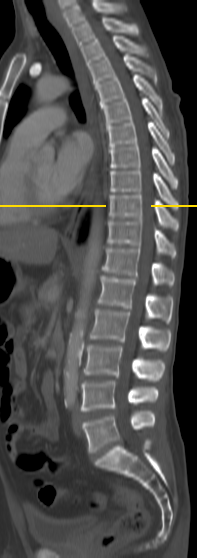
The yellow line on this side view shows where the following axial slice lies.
The line runs through the body of T10.
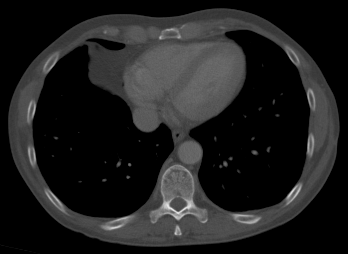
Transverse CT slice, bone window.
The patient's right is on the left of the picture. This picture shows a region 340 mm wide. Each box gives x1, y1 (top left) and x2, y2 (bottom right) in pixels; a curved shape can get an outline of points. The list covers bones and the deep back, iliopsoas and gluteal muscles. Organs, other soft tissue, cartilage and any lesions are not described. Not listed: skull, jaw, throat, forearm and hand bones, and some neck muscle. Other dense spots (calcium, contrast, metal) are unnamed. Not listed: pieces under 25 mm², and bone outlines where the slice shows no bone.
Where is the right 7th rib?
At x1=27 y1=101 x2=35 y2=123.
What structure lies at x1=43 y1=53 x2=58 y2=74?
Right 6th rib.
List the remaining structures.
Left 10th rib: x1=230 y1=213 x2=260 y2=223
Right 8th rib: x1=28 y1=145 x2=35 y2=168
Right 10th rib: x1=102 y1=215 x2=134 y2=229
Left 9th rib: x1=284 y1=184 x2=301 y2=206
T10 vertebra: x1=150 y1=164 x2=207 y2=223
Left 6th rib: x1=285 y1=47 x2=300 y2=66
Right 9th rib: x1=45 y1=189 x2=69 y2=215
Left deep back muscles: x1=184 y1=218 x2=232 y2=235
Left 7th rib: x1=307 y1=89 x2=315 y2=111
Sternum: x1=158 y1=28 x2=181 y2=39
Right deep back muscles: x1=130 y1=218 x2=173 y2=235
Left 8th rib: x1=307 y1=133 x2=313 y2=157
Part of T9: x1=174 y1=226 x2=181 y2=234